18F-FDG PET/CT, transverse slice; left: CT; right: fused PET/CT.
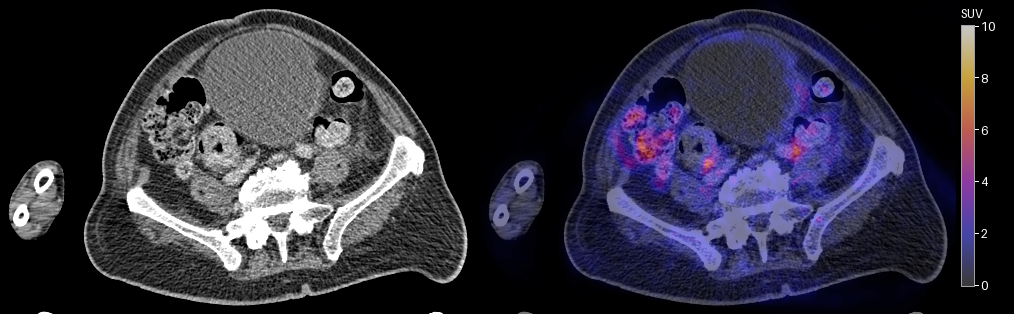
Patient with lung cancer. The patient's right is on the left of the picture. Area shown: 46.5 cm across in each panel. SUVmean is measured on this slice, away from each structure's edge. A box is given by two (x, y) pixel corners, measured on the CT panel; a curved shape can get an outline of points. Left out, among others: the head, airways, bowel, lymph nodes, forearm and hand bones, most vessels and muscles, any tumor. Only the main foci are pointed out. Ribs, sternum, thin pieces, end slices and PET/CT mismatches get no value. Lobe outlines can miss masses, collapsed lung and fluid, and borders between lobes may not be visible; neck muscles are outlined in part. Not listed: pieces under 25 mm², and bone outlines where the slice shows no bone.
Pelvic level.
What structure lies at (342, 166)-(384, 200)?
Left iliacus.
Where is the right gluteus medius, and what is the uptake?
Outline (136, 218) (163, 224) (182, 237) (209, 247) (214, 252) (214, 259) (202, 256) (186, 243) (150, 239) (136, 226); SUVmean 1.2.
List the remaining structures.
Left iliac vein: (270, 155)-(283, 162)
Sacrum: (227, 195)-(332, 242); SUVmean 1.2
Right deep back muscles: (242, 244)-(278, 277); SUVmean 1.2
Vertebra: (239, 161)-(307, 202) and (296, 229)-(304, 233) and (258, 237)-(266, 243); SUVmean 1.7
Left iliac artery: (296, 144)-(314, 157)
Left deep back muscles: (290, 238)-(321, 268); SUVmean 0.8
Right psoas: (190, 175)-(230, 208); SUVmean 1.7
Right ilium: outline (134, 186) (140, 186) (146, 196) (167, 214) (202, 229) (221, 230) (227, 243) (240, 254) (237, 268) (228, 270) (221, 257) (197, 239) (128, 208) (128, 190); SUVmean 1.7
Right iliacus: (171, 209)-(198, 223)
Left ilium: outline (396, 135) (411, 138) (423, 150) (421, 171) (405, 174) (344, 226) (340, 235) (341, 251) (333, 262) (324, 250) (328, 227) (339, 207) (363, 194) (384, 173); SUVmean 1.5
Right iliac artery: (224, 160)-(252, 185)
Left gluteus medius: outline (402, 178) (409, 180) (406, 196) (383, 226) (360, 242) (348, 243) (344, 237) (347, 227); SUVmean 0.7
Left psoas: (313, 150)-(347, 183); SUVmean 1.8
Further areas of uptake in the abdomen or pelvis: (157, 133)-(180, 160), (311, 142)-(320, 159), (147, 111)-(160, 124) and (224, 159)-(232, 170); brightest of these: peak SUV 6.1 in this picture.